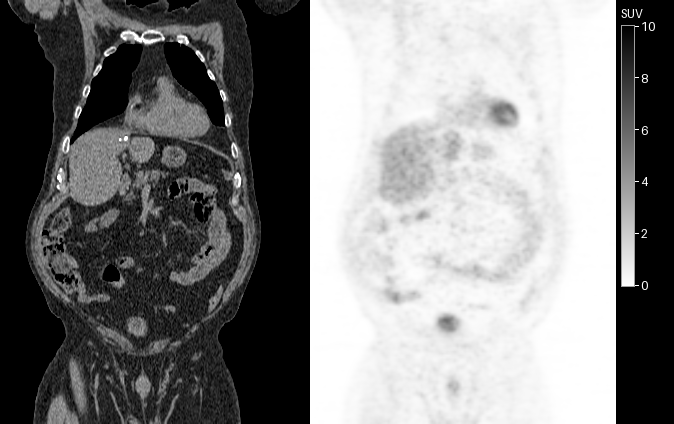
[18F]FDG PET/CT, coronal reformat; CT on the left, PET in inverted gray scale on the right.
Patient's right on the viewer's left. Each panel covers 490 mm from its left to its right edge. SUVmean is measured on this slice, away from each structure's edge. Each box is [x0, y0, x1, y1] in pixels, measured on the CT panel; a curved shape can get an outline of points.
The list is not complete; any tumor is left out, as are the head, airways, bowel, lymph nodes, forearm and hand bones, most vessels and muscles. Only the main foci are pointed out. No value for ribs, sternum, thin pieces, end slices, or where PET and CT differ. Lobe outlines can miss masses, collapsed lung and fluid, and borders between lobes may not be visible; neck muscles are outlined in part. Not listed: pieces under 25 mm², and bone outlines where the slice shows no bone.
The plane lies in the front part of the trunk.
[{"structure": "bladder", "location": "[129, 319, 143, 335]", "uptake": "SUV up to 5.7 here"}, {"structure": "liver", "location": "[69, 128, 154, 205]", "uptake": "mean SUV 2.7"}, {"structure": "lower lobe of the right lung", "location": "[71, 133, 80, 142]"}, {"structure": "middle lobe of the right lung", "location": "[75, 75, 128, 132]", "uptake": "mean SUV 0.4"}, {"structure": "upper lobe of the left lung", "location": "[164, 43, 223, 125]", "uptake": "mean SUV 0.3"}, {"structure": "upper lobe of the right lung", "location": "[100, 45, 141, 82]", "uptake": "mean SUV 0.4"}, {"structure": "pancreas", "location": "outline 152,169 158,169 159,173 161,171 162,173 167,173 163,177 159,175 156,181 147,179 146,183 141,187 133,187 132,196 126,200 126,193 133,187 136,174 140,171 144,173", "uptake": "mean SUV 1.4"}, {"structure": "stomach with its contents", "location": "[161, 144, 185, 166]", "uptake": "mean SUV 1.5"}, {"structure": "heart muscle", "location": "[173, 101, 209, 136]", "uptake": "mean SUV 3.1"}, {"structure": "right atrium", "location": "[123, 98, 139, 127]", "uptake": "mean SUV 1.2"}, {"structure": "left ventricle", "location": "[185, 111, 205, 132]", "uptake": "mean SUV 3.6"}, {"structure": "right ventricle", "location": "[140, 81, 187, 138]", "uptake": "mean SUV 1.5"}, {"structure": "portal or splenic vein", "location": "[122, 152, 125, 158]"}, {"structure": "sternum", "location": "[140, 30, 162, 42]"}, {"structure": "right ribs", "location": "[104, 47, 115, 55] and [93, 66, 100, 76] and [83, 86, 89, 97] and [75, 107, 80, 117] and [63, 137, 68, 151]"}, {"structure": "left ribs", "location": "[183, 36, 187, 44] and [195, 51, 203, 61] and [206, 71, 213, 80] and [220, 90, 224, 100] and [224, 114, 229, 127] and [231, 143, 237, 157] and [235, 173, 240, 185]"}]